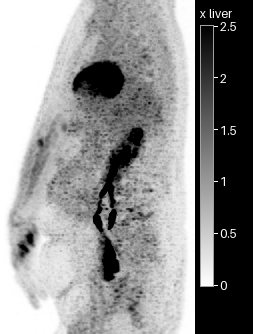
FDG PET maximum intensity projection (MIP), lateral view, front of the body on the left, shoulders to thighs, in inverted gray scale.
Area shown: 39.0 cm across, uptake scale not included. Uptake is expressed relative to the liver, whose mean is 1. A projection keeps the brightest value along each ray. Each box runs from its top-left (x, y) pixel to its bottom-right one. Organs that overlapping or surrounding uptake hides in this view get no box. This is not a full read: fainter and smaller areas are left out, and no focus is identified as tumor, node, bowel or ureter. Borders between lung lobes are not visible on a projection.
Heart (70, 55) to (137, 101): peak above 2.5 times the liver's mean, the top of the scale. Kidney region, (91, 120) to (147, 189), peak above 2.5 times the liver's mean, the top of the scale.
Focal uptake in or next to an arm or hand, at (25, 232) to (33, 244): peak above 2.5 times the liver's mean, the top of the scale. A focus of increased uptake lies in or next to an arm or hand, at (17, 243) to (28, 256); peak above 2.5 times the liver's mean, the top of the scale.
Further increased uptake at (106, 208) to (116, 230) (peak above 2.5 times the liver's mean, the top of the scale) lies outside the named organs, though on this projection it may overlap them. There is also increased uptake at (97, 172) to (112, 211) on this projection (peak above 2.5 times the liver's mean, the top of the scale).